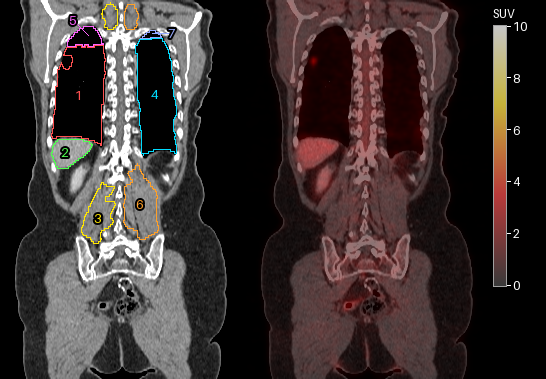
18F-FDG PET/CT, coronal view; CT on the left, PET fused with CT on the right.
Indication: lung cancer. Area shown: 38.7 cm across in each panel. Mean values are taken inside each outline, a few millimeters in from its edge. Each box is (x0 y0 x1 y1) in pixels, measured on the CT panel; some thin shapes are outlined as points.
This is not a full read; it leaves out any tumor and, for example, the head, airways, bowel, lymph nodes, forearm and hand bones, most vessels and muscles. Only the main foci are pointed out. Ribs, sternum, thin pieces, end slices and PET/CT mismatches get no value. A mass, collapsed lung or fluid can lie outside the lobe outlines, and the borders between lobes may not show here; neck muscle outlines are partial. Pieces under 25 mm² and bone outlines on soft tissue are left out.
The plane lies in the back part of the trunk.
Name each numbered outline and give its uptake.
1: right lower lobe, SUVmean 0.7
2: liver, SUVmean 2.5
3: right deep back muscles, SUVmean 0.9
4: left lower lobe, SUVmean 0.8
5: right upper lobe, SUVmean 0.7
6: left deep back muscles, SUVmean 0.8
7: left upper lobe
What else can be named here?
Right kidney: (69 163 89 192)
Left gluteus maximus: (132 251 188 376); SUVmean 0.6
Right gluteus maximus: (45 251 104 378); SUVmean 0.7
Right gluteus medius: (73 246 76 254)
Left ilium: (147 233 164 279); SUVmean 1.1
Right ilium: (76 236 92 280); SUVmean 1.1
Sacrum: (91 248 148 279); SUVmean 1.2
Left scapula: outline 198,11 200,11 200,18 187,34 189,59 185,89 185,71 187,68 186,38 183,31 170,24 175,23 182,28 189,28 194,20 195,13
Right scapula: outline 41,0 47,0 48,7 56,15 71,13 71,16 55,20 51,28 47,49 47,82 44,82 46,49 52,21
Vertebrae (parts of 17 levels): (118 2 122 8) and (119 15 122 22) and (116 24 124 33) and (120 30 136 42) and (105 32 118 40) and (110 41 114 52) and (123 41 127 50) and (111 58 115 68) and (123 58 126 68) and (111 71 115 83) and (123 71 127 82) and (112 84 117 95) and (123 84 128 95) and (112 98 115 108) and (125 99 129 106) and (112 111 115 121) and (125 111 129 121) and (110 126 115 136) and (124 126 129 138) and (109 141 117 164) and (121 141 131 166) and outline 110,159 112,159 115,171 118,167 119,169 122,167 122,173 125,179 120,179 118,177 114,183 112,183 113,171 108,170 107,168 101,170 100,167 107,165 and (127 159 131 168) and (107 176 110 183) and (115 186 122 196) and (116 203 122 215) and (113 220 122 232) and (104 235 136 250); SUVmean 1.2
Right ribs: (76 17 96 23) and (99 30 105 37) and (60 36 68 44) and (105 41 109 50) and (55 53 60 59) and (107 54 111 63) and (52 68 56 76) and (107 68 111 76) and (51 81 54 91) and (108 81 110 89) and (108 94 111 100) and (49 98 54 108) and (103 109 110 117) and (48 116 51 127) and (105 128 108 134) and (47 137 50 147) and (99 148 106 157) and (51 165 54 172)
Left ribs: (136 28 146 37) and (159 28 170 37) and (130 41 134 48) and (169 45 176 53) and (127 54 131 63) and (173 60 178 68) and (127 68 131 76) and (175 77 179 87) and (129 81 132 89) and (177 94 181 102) and (130 94 133 100) and (131 111 136 115) and (179 113 181 119) and (132 128 136 132) and (177 129 181 140) and (134 148 140 157) and (175 152 178 160) and (165 176 170 183)